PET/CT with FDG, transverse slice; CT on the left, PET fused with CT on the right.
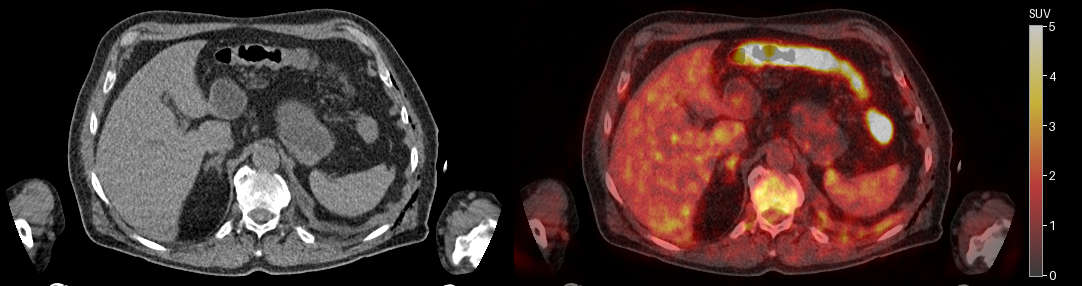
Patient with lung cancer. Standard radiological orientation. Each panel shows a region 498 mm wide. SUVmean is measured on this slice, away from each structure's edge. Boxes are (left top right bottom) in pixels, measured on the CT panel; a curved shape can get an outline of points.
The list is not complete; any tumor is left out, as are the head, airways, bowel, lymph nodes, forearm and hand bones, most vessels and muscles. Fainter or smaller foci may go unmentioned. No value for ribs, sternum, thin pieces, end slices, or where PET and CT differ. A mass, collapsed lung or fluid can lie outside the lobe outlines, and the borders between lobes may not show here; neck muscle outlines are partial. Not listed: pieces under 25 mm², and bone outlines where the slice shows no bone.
Abdomen.
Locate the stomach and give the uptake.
At (275 100 333 165) and (209 78 247 117); SUVmean about 1.2.
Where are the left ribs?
At (380 71 391 86) and (401 107 407 123) and (411 147 416 171) and (363 226 387 240) and (295 228 313 242).
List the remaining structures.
Left humerus: (453 219 495 262); SUVmean about 0.5
Right deep back muscles: (189 234 253 263); SUVmean about 1.1
Right ribs: (103 72 114 93) and (91 114 96 134) and (92 174 108 203) and (216 223 229 237) and (138 238 166 250)
Spleen: (309 164 393 216); SUVmean about 2.0
Liver: (97 40 233 242); SUVmean about 1.9
Portal and splenic vein: (180 120 188 130)
Right adrenal gland: (204 154 223 176)
Right humerus: (15 219 32 247); SUVmean about 0.7
Vertebrae (parts of two levels): (237 166 250 177) and (234 175 290 236); SUVmean about 3.4
Left deep back muscles: (264 234 331 263); SUVmean about 1.1
Aorta: (252 144 279 171); SUVmean about 1.1
Inferior vena cava: (206 143 228 153)
Further areas of uptake in the abdomen or pelvis: (226 43 347 89) and (354 111 377 141); brightest of these: peak over SUV 5, where the scale ends.